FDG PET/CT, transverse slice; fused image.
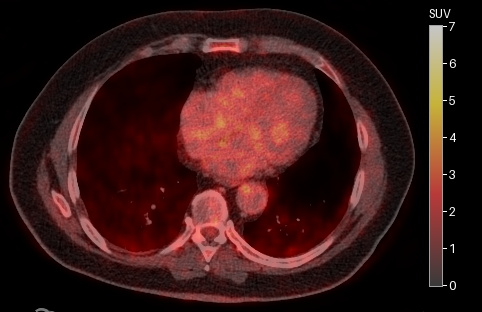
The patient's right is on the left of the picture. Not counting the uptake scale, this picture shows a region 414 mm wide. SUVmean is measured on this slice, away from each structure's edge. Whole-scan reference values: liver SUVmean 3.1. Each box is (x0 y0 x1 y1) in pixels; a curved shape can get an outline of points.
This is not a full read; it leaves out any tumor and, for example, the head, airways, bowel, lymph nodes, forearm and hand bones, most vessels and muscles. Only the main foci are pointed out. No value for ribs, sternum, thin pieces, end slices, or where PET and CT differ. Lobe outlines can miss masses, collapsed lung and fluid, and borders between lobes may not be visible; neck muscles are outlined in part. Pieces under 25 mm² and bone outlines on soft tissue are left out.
The slice passes through the chest.
Structures:
Left lower lobe: (243 135 359 256); SUVmean 0.7, well below the liver
Right lower lobe: (77 117 196 251); SUVmean 1.0, well below the liver
Right middle lobe: (85 54 199 136); SUVmean 0.5, well below the liver
Left upper lobe: (317 70 356 140); SUVmean 0.4, well below the liver
Myocardium: outline 288,77 302,78 312,86 318,98 318,114 304,148 290,162 266,168 265,161 287,151 302,133 311,111 311,98 305,86 289,83 256,119 240,126 236,133 233,124 266,87; SUVmean 1.9, below the liver
Left atrium: (206 137 262 176); SUVmean 2.2, below the liver
Right atrium: (179 94 230 157); SUVmean 2.4, below the liver
Left ventricle: (237 84 310 162); SUVmean 2.1, below the liver
Right ventricle: (203 66 288 125); SUVmean 2.1, below the liver
Aorta: (236 181 267 214); SUVmean 2.1, below the liver
Left deep back muscles: (213 249 253 276); SUVmean 1.0
Right deep back muscles: (168 248 202 273); SUVmean 0.9
Right scapula: (53 192 70 216)
Sternum: (203 39 240 51)
Vertebrae (parts of two levels): (194 191 227 219) and (211 223 225 240) and (193 229 204 239) and (193 238 221 260)
Right ribs: outline 88,100 90,100 79,129 78,140 75,148 69,153 69,138 72,129 and (68 172 78 203) and outline 82,218 88,221 98,232 110,253 99,247 88,236 83,228 and outline 188,218 190,218 193,226 189,237 178,247 160,254 184,233
Left ribs: (316 58 339 85) and (357 121 367 150) and (351 171 362 208) and outline 229,221 250,247 279,260 301,257 332,240 324,250 299,265 276,267 243,254 227,235